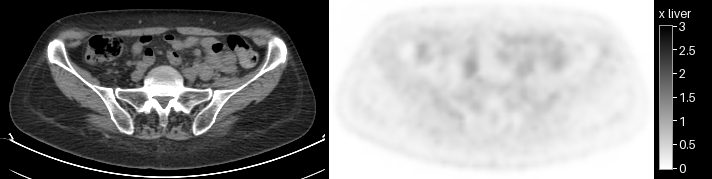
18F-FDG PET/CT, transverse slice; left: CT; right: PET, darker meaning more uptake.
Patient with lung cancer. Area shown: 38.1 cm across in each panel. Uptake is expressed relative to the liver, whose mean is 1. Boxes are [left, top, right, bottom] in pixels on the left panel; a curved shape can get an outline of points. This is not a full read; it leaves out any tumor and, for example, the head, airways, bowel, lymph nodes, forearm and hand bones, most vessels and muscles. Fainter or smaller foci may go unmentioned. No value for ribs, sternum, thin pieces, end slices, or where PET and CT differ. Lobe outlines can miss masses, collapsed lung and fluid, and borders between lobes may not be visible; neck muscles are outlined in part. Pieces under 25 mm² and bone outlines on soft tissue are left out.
The slice passes through the pelvis.
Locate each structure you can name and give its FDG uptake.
| Structure | Location | Uptake |
|---|---|---|
| left iliac artery | [195, 62, 201, 67] | - |
| right iliac artery | [137, 61, 144, 68] | - |
| left iliac vein | [183, 68, 196, 80] | - |
| right iliac vein | [131, 69, 142, 81] | - |
| left paraspinal muscles | [168, 117, 189, 139] | about 0.4 x liver |
| right paraspinal muscles | [135, 115, 159, 138] | about 0.3 x liver |
| left gluteus maximus | [215, 118, 236, 131] | - |
| right gluteus maximus | [85, 115, 112, 130] | - |
| left gluteus medius | outline 277,66 282,69 280,77 264,97 232,115 220,116 223,108 237,94 | about 0.3 x liver |
| right gluteus medius | outline 51,66 69,74 99,98 107,113 94,111 65,94 53,78 | about 0.4 x liver |
| left iliopsoas muscle | outline 204,63 212,66 219,78 241,77 257,70 238,85 220,88 215,85 213,78 206,79 199,75 198,68 | about 0.5 x liver |
| right iliopsoas muscle | [75, 67, 98, 83] and [108, 71, 116, 76] | - |
| left iliac bone | outline 274,38 279,39 285,47 284,61 231,95 217,112 212,124 203,132 194,134 195,118 211,102 214,92 236,89 252,79 266,63 269,42 | about 0.5 x liver |
| right iliac bone | outline 55,40 62,42 68,62 81,76 93,85 111,89 116,103 132,121 131,133 125,133 117,127 104,101 96,92 74,74 50,61 47,50 | about 0.5 x liver |
| sacrum | [115, 78, 211, 119] | about 0.6 x liver |